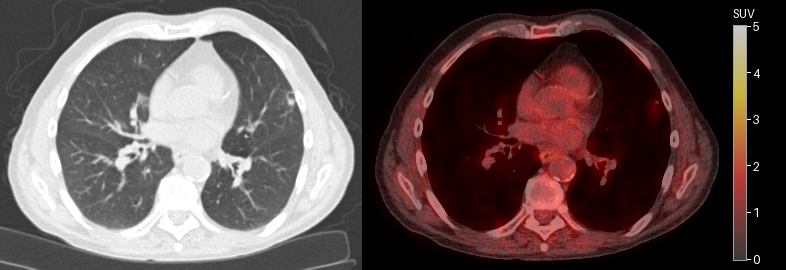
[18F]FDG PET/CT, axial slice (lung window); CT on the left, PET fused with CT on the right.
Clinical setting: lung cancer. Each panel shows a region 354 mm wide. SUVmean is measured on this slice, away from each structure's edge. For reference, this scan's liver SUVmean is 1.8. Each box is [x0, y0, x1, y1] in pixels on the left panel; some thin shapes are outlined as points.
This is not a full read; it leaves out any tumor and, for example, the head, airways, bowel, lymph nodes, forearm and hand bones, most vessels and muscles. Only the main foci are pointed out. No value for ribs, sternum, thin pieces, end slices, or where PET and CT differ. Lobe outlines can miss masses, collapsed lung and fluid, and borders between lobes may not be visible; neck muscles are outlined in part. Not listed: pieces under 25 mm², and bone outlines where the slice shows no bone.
The slice passes through the chest.
| Structure | Location | Uptake |
|---|---|---|
| left lower lobe | [201, 134, 304, 230] | SUVmean 0.4, well below the liver |
| right lower lobe | [55, 131, 173, 229] | SUVmean 0.5, well below the liver |
| right middle lobe | [57, 53, 176, 144] | SUVmean 0.4, well below the liver |
| left upper lobe | [200, 31, 304, 157] | SUVmean 0.4, well below the liver |
| right upper lobe | [101, 38, 194, 61] | - |
| left atrium | [168, 121, 216, 146] | SUVmean 1.6, similar to the liver |
| right atrium | [149, 74, 170, 113] | SUVmean 1.2, below the liver |
| right ventricle | [186, 61, 224, 97] | SUVmean 1.2, below the liver |
| aorta | [168, 88, 200, 118] and [183, 156, 210, 181] | SUVmean 1.4, below the liver |
| left deep back muscles | [185, 231, 228, 250] | SUVmean 1.1 |
| right deep back muscles | [137, 233, 173, 250] | SUVmean 1.0 |
| left scapula | [311, 164, 331, 197] | - |
| right scapula | [32, 173, 55, 209] | - |
| sternum | [163, 24, 195, 38] | - |
| vertebrae (parts of three levels) | [161, 184, 197, 211] and [161, 216, 171, 225] and [186, 218, 195, 223] and [158, 222, 198, 238] and [175, 244, 180, 251] | - |
| right ribs | [74, 45, 102, 73] and [58, 90, 67, 107] and [49, 119, 56, 137] and [51, 151, 60, 175] and [61, 191, 90, 227] and outline 157,205 162,209 161,216 145,232 132,236 123,234 146,221 154,213 | - |
| left ribs | [255, 39, 284, 69] and [295, 91, 305, 110] and [305, 131, 311, 147] and [295, 167, 305, 192] and [194, 205, 214, 229] and [258, 215, 284, 235] | - |